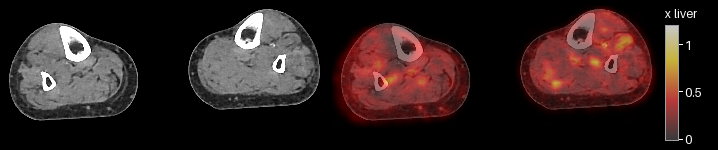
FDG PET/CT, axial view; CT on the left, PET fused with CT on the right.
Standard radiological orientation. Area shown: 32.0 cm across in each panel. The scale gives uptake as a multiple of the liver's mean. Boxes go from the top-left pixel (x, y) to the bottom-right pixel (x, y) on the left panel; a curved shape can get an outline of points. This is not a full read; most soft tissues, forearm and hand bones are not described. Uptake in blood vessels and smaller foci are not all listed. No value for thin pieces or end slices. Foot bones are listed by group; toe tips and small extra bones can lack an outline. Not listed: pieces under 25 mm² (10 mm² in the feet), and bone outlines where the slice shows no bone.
Lower legs.
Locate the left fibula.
At (273, 54) to (286, 73).
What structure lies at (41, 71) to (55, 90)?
Right fibula.
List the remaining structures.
Left tibia: (234, 12) to (262, 48); mean uptake 0.1 times the liver's
Right tibia: (59, 26) to (90, 61); mean uptake 0.2 times the liver's